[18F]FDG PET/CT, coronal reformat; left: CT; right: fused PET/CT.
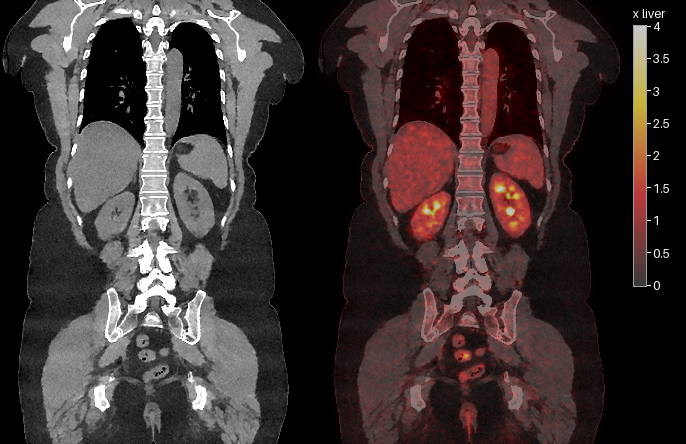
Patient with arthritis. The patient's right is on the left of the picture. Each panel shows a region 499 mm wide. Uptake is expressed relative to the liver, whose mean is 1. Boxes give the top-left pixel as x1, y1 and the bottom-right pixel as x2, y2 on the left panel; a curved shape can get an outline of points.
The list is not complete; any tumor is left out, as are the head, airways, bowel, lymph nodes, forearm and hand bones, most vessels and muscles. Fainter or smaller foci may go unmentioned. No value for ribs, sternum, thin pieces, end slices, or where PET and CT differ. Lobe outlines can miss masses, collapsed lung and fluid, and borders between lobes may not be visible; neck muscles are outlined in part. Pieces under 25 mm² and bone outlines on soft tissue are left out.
The plane lies in the back part of the trunk.
Structures:
- Right adrenal gland: x1=133 y1=173 x2=134 y2=182
- Left kidney: x1=173 y1=171 x2=214 y2=234; mean uptake 1.5 times the liver's
- Right kidney: x1=94 y1=190 x2=134 y2=238; mean uptake 1.7 times the liver's
- Liver: x1=70 y1=120 x2=139 y2=212; mean uptake on this slice 1.0 times the whole liver's mean
- Left lower lobe: x1=169 y1=40 x2=225 y2=144; mean uptake 0.3 times the liver's
- Right lower lobe: x1=80 y1=51 x2=145 y2=143; mean uptake 0.3 times the liver's
- Right middle lobe: x1=87 y1=69 x2=92 y2=73
- Left upper lobe: x1=172 y1=23 x2=213 y2=54; mean uptake 0.2 times the liver's
- Right upper lobe: x1=87 y1=18 x2=141 y2=68; mean uptake 0.2 times the liver's
- Spleen: x1=178 y1=134 x2=228 y2=187; mean uptake 0.9 times the liver's
- Aorta: x1=165 y1=48 x2=182 y2=135; mean uptake 0.9 times the liver's
- Left deep back muscles: x1=175 y1=268 x2=195 y2=289 and x1=159 y1=0 x2=177 y2=19; mean uptake 0.3 times the liver's
- Right deep back muscles: x1=115 y1=271 x2=138 y2=298 and x1=133 y1=0 x2=152 y2=19; mean uptake 0.3 times the liver's
- Left gluteus maximus: x1=210 y1=320 x2=256 y2=443; mean uptake 0.2 times the liver's
- Right gluteus maximus: x1=44 y1=314 x2=92 y2=443; mean uptake 0.3 times the liver's
- Left gluteus medius: x1=200 y1=298 x2=217 y2=348; mean uptake 0.2 times the liver's
- Right gluteus medius: x1=94 y1=294 x2=107 y2=333; mean uptake 0.2 times the liver's
- Left psoas: x1=169 y1=204 x2=180 y2=242; mean uptake 0.2 times the liver's
- Right psoas: x1=129 y1=208 x2=138 y2=244; mean uptake 0.2 times the liver's
- Left ilium: x1=182 y1=290 x2=204 y2=344; mean uptake 0.5 times the liver's
- Left ischium: x1=188 y1=371 x2=205 y2=409; mean uptake 0.3 times the liver's
- Right ilium: x1=105 y1=288 x2=121 y2=342; mean uptake 0.5 times the liver's
- Right ischium: x1=94 y1=384 x2=109 y2=410 and x1=106 y1=376 x2=112 y2=383; mean uptake 0.4 times the liver's
- Sacrum: x1=118 y1=301 x2=145 y2=335 and x1=161 y1=304 x2=184 y2=338 and x1=141 y1=313 x2=161 y2=327; mean uptake 0.6 times the liver's
- Left scapula: outline 208,10 213,14 222,16 228,15 231,10 238,11 237,15 230,21 230,24 237,33 238,47 245,51 244,58 240,62 238,48 236,47 236,33 225,20 215,17; mean uptake 0.3 times the liver's
- Right scapula: outline 75,0 82,0 85,3 95,3 96,1 104,0 103,2 87,5 76,16 72,25 70,45 65,50 63,48 63,39 70,33 73,18 79,12 79,5
- Vertebrae (parts of 17 levels): x1=152 y1=5 x2=159 y2=14 and x1=135 y1=10 x2=140 y2=18 and x1=169 y1=11 x2=174 y2=15 and x1=146 y1=18 x2=164 y2=27 and x1=143 y1=28 x2=151 y2=35 and x1=158 y1=28 x2=167 y2=34 and x1=144 y1=41 x2=164 y2=57 and x1=145 y1=58 x2=163 y2=72 and x1=145 y1=74 x2=161 y2=87 and x1=145 y1=89 x2=161 y2=103 and x1=144 y1=105 x2=162 y2=118 and x1=144 y1=120 x2=164 y2=134 and x1=143 y1=138 x2=166 y2=152 and x1=143 y1=155 x2=166 y2=170 and x1=140 y1=175 x2=167 y2=192 and x1=140 y1=196 x2=167 y2=215 and x1=155 y1=218 x2=168 y2=229 and x1=141 y1=219 x2=150 y2=229 and outline 145,240 153,255 148,264 150,270 144,267 144,255 142,253 127,255 131,249 138,248 and x1=157 y1=241 x2=175 y2=270 and x1=138 y1=259 x2=145 y2=273 and x1=165 y1=259 x2=170 y2=272 and x1=140 y1=269 x2=172 y2=290 and x1=171 y1=279 x2=174 y2=288 and x1=136 y1=283 x2=140 y2=288 and x1=138 y1=285 x2=172 y2=303; mean uptake 0.7 times the liver's
- Right ribs: x1=115 y1=9 x2=129 y2=13 and x1=94 y1=19 x2=106 y2=25 and x1=136 y1=26 x2=140 y2=30 and x1=87 y1=34 x2=93 y2=42 and x1=141 y1=40 x2=145 y2=47 and x1=83 y1=49 x2=89 y2=59 and x1=80 y1=69 x2=85 y2=79 and x1=80 y1=89 x2=83 y2=100 and x1=77 y1=115 x2=81 y2=124 and x1=71 y1=144 x2=76 y2=154 and x1=68 y1=178 x2=70 y2=188 and x1=77 y1=215 x2=81 y2=224
- Left ribs: x1=197 y1=19 x2=209 y2=28 and x1=168 y1=24 x2=176 y2=30 and x1=211 y1=34 x2=218 y2=42 and x1=164 y1=40 x2=167 y2=48 and x1=216 y1=49 x2=222 y2=59 and x1=219 y1=69 x2=224 y2=80 and x1=220 y1=91 x2=224 y2=103 and x1=223 y1=116 x2=227 y2=128 and x1=228 y1=145 x2=231 y2=157 and x1=230 y1=180 x2=234 y2=192 and x1=221 y1=216 x2=225 y2=225
Increased uptake in or close to the left kidney lies at x1=178 y1=183 x2=189 y2=192, x1=189 y1=206 x2=198 y2=215 and x1=190 y1=186 x2=203 y2=199; brightest of these: peak above 4 times the liver's mean, the top of the scale. Increased uptake in or close to the right kidney lies at x1=105 y1=200 x2=123 y2=217, x1=112 y1=221 x2=120 y2=225 and x1=126 y1=201 x2=128 y2=204; highest among them: peak above 4 times the liver's mean, the top of the scale.